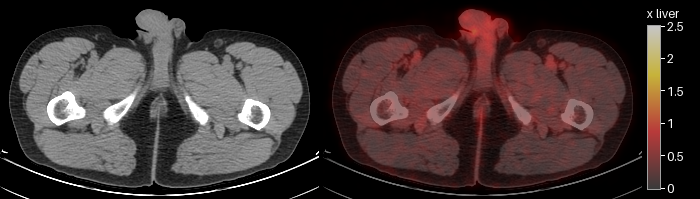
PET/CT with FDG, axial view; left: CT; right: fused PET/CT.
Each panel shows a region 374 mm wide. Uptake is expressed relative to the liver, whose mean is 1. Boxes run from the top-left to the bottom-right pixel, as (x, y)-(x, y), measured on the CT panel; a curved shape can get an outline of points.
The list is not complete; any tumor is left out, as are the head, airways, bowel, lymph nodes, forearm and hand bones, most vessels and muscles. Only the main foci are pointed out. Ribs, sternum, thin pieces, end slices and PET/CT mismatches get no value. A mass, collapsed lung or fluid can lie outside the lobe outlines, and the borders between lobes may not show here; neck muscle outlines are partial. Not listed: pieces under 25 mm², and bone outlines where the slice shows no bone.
Pelvis.
Left gluteus maximus (177, 136)-(273, 172): mean uptake 0.2 times the liver's. The right gluteus maximus is at (38, 131)-(133, 172), mean uptake 0.2 times the liver's. Left inferior pubic (ischiopubic) ramus and ischium at (184, 95)-(207, 124). The right inferior pubic (ischiopubic) ramus and ischium are at (103, 93)-(135, 124), mean uptake 0.3 times the liver's. Left femur, (238, 99)-(269, 129), mean uptake 0.3 times the liver's. The right femur is at (47, 91)-(84, 124), mean uptake 0.3 times the liver's.